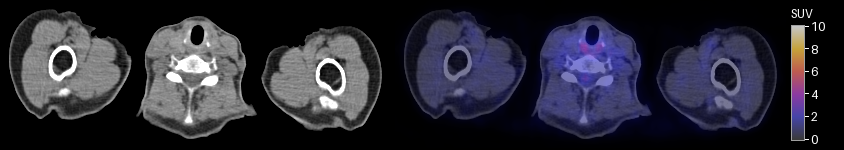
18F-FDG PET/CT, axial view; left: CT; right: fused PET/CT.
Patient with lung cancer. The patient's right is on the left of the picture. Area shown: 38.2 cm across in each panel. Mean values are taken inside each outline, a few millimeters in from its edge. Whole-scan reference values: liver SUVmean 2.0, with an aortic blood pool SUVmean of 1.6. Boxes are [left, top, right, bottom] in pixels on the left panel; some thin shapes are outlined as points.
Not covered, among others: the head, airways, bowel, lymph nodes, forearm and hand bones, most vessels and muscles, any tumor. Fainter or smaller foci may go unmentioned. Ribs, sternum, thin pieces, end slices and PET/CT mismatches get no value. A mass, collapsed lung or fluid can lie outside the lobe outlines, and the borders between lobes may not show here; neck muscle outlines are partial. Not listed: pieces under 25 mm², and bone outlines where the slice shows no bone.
Lower neck.
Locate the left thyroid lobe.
At [211, 41, 217, 48].
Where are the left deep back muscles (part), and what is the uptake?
At [198, 93, 217, 114]; SUVmean 1.0.
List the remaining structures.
Left scapula: [320, 97, 337, 108]
Right deep back muscles (part): [163, 90, 180, 111]; SUVmean 1.1
Left humerus: [316, 58, 345, 96]; SUVmean 0.4
Right thyroid lobe: [174, 38, 183, 51]
Right humerus: [48, 45, 76, 81]; SUVmean 0.5
Cervical vertebrae (parts of two levels): [169, 55, 216, 72] and [203, 72, 217, 82] and [167, 73, 180, 82] and [203, 81, 216, 85] and [186, 116, 191, 122]; SUVmean 1.6
Right scapula: [58, 89, 68, 95]